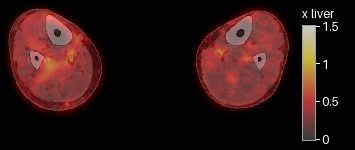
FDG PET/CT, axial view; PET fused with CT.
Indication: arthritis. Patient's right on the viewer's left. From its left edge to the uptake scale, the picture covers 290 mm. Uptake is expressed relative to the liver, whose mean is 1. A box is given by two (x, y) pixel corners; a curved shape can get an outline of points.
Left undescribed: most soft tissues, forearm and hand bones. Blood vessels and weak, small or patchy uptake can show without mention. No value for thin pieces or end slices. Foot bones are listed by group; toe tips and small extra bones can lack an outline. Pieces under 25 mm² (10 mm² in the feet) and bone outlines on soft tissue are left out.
The slice passes through the lower legs.
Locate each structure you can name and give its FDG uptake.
| Structure | Location | Uptake |
|---|---|---|
| left fibula | (253, 53)-(266, 69) | - |
| right fibula | (31, 51)-(42, 69) | - |
| left tibia | (226, 16)-(252, 46) | mean uptake 0.1 times the liver's |
| right tibia | (46, 14)-(71, 46) | mean uptake 0.1 times the liver's |